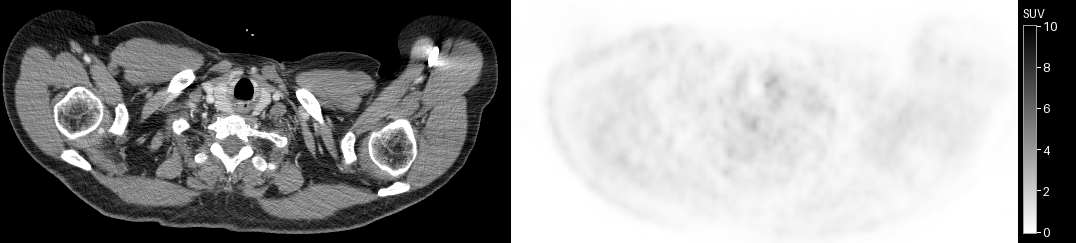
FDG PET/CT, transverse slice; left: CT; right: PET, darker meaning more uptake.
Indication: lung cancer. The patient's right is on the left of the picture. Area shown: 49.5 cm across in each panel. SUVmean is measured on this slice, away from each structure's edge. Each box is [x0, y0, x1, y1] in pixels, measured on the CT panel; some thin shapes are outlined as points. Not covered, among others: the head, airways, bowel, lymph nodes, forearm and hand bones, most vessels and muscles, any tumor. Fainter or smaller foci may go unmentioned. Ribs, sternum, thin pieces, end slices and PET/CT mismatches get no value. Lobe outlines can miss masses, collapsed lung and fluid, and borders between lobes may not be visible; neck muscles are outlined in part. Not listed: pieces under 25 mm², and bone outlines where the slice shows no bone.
The slice passes through the thoracic inlet.
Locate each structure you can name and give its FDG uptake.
On this slice:
- Left thyroid lobe: [253, 80, 270, 114]
- Right thyroid lobe: [214, 76, 238, 110]; SUVmean 1.3
- Left deep back muscles: [235, 162, 262, 189]; SUVmean 0.8
- Right deep back muscles: [195, 158, 223, 184]; SUVmean 0.8
- Left clavicle: [295, 88, 322, 124]; SUVmean 1.5
- Right clavicle: [167, 70, 195, 93]; SUVmean 0.9
- Left humerus: [368, 119, 416, 175]; SUVmean 0.8
- Right humerus: [54, 86, 102, 138]; SUVmean 0.8
- Left scapula: [341, 134, 358, 168] and [378, 182, 408, 196]; SUVmean 0.6
- Right scapula: [95, 105, 127, 140] and [62, 150, 90, 170]; SUVmean 0.9
- Vertebrae (parts of two levels): [215, 118, 247, 140] and outline 212,145 222,150 229,158 249,148 253,152 243,158 231,172 228,172 223,161 212,152 and [241, 147, 250, 150] and [195, 153, 205, 161] and [254, 156, 265, 169]; SUVmean 1.5
- Right rib: [174, 121, 188, 133]
- Left rib: [253, 131, 285, 146]